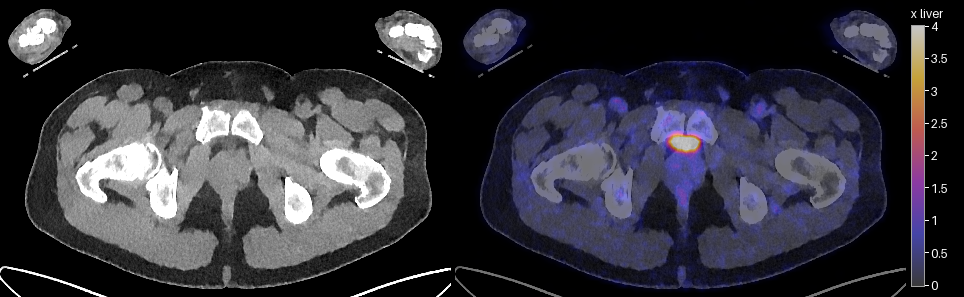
FDG PET/CT, axial view; CT on the left, PET fused with CT on the right.
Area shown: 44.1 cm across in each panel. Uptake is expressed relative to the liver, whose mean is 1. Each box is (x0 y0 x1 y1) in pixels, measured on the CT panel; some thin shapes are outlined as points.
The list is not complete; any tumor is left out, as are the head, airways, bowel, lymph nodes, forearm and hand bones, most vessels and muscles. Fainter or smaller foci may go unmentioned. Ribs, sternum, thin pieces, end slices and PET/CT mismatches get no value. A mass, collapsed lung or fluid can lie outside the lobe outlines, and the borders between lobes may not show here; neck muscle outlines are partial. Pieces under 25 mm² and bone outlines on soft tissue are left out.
Pelvic level.
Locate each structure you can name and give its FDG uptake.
| Structure | Location | Uptake |
|---|---|---|
| right femoral artery | (154 97 164 107) | - |
| right femoral vein | (162 100 172 112) | - |
| left gluteus maximus | (247 207 389 267) | mean uptake 0.2 times the liver's |
| right gluteus maximus | (64 193 212 267) | mean uptake 0.2 times the liver's |
| right gluteus medius | (60 150 76 176) | - |
| left iliopsoas | (316 117 350 144) | mean uptake 0.2 times the liver's |
| right iliopsoas | (117 104 152 133) | mean uptake 0.2 times the liver's |
| left ischium | (285 178 313 223) | mean uptake 0.3 times the liver's |
| left pubic bone | (232 110 262 145) | mean uptake 0.7 times the liver's |
| right ischium | (146 170 176 218) | mean uptake 0.4 times the liver's |
| right pubic bone | (197 109 230 142) | mean uptake 0.7 times the liver's |
| left femur | (321 147 391 208) | mean uptake 0.1 times the liver's |
| right femur | (76 141 161 203) | mean uptake 0.1 times the liver's |
Further areas of uptake in the abdomen or pelvis: (213 133 245 152); peak above 4 times the liver's mean, the top of the scale.